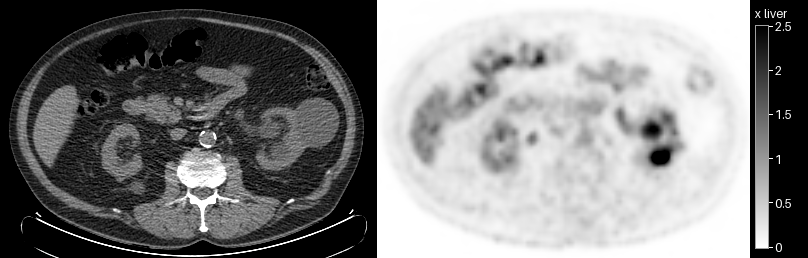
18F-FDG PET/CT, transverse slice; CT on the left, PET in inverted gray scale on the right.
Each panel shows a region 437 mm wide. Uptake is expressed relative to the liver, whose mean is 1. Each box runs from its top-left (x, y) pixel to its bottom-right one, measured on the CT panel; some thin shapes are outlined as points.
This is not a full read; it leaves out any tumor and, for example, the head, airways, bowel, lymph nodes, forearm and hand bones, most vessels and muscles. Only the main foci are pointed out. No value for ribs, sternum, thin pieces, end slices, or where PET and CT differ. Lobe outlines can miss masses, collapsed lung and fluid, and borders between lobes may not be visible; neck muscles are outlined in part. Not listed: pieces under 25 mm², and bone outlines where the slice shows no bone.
Abdominal level.
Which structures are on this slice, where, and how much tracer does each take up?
Left kidney, (256, 107) to (309, 170), mean uptake 1.9 times the liver's. Right kidney (101, 124) to (142, 179): mean uptake 1.0 times the liver's. Liver (33, 86) to (79, 163): here 1.1 times the whole liver's mean. Pancreas, (146, 93) to (181, 123), mean uptake 0.6 times the liver's. Aorta (198, 129) to (215, 146): mean uptake 0.9 times the liver's. Inferior vena cava at (170, 128) to (186, 140). Left deep back muscles, (208, 201) to (269, 237), mean uptake 0.3 times the liver's. Right deep back muscles, (138, 207) to (198, 237), mean uptake 0.3 times the liver's. The left psoas is at (225, 158) to (242, 193), mean uptake 0.3 times the liver's. The right psoas is at (165, 166) to (178, 197), mean uptake 0.3 times the liver's. Vertebra at (178, 162) to (225, 187) and outline (188, 193) (201, 201) (215, 193) (220, 197) (235, 201) (216, 197) (213, 203) (208, 203) (203, 210) (203, 222) (206, 230) (200, 230) (200, 207) (196, 203) (190, 202) (188, 197) (176, 201).
On PET there is increased uptake at (268, 123) to (282, 135) and (273, 148) to (293, 164), in or next to the left kidney (brightest of these: peak above 2.5 times the liver's mean, the top of the scale).